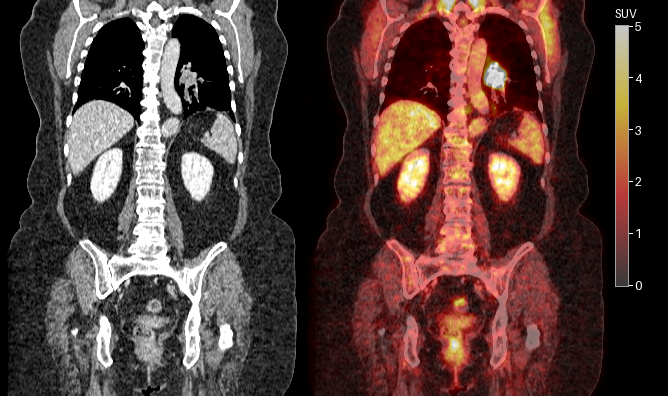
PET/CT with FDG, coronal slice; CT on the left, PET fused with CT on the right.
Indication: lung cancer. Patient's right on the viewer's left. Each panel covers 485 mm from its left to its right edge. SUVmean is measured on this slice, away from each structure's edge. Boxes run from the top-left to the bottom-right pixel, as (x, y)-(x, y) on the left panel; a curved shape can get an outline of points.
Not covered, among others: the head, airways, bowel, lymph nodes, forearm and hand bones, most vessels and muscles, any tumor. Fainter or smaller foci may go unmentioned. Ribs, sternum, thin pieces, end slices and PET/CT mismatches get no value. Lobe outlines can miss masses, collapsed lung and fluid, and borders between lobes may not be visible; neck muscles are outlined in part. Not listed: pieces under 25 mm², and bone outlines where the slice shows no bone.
The plane lies in the back part of the trunk.
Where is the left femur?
At (218, 323)-(231, 350).
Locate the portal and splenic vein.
At (204, 133)-(209, 138).
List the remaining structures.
Spleen: (201, 114)-(236, 162); SUVmean 2.6
Aorta: (159, 38)-(181, 113) and (161, 118)-(178, 138); SUVmean 2.4
Right scapula: outline (73, 0) (78, 0) (79, 12) (84, 19) (90, 19) (93, 15) (95, 15) (95, 18) (89, 22) (88, 20) (78, 28) (70, 53) (69, 76) (66, 76) (68, 56) (74, 34) (80, 22)
Right ribs: (115, 11)-(126, 16) and (92, 23)-(101, 33) and (137, 23)-(143, 31) and (143, 34)-(144, 40) and (85, 38)-(91, 46) and (80, 51)-(85, 57) and (77, 64)-(83, 72) and (74, 77)-(79, 85) and (72, 94)-(76, 104) and (66, 116)-(70, 127) and (63, 145)-(67, 155) and (68, 175)-(69, 185)
Right kidney: (90, 146)-(122, 202); SUVmean 3.6
Sacrum: (108, 255)-(184, 288); SUVmean 1.4
Left scapula: outline (233, 0) (239, 0) (231, 13) (231, 22) (236, 30) (239, 47) (241, 82) (238, 78) (238, 47) (233, 26) (228, 18) (216, 12) (217, 9) (221, 13) (226, 13)
Right hip bone: (96, 315)-(111, 367); SUVmean 1.1
Left gluteus maximus: (235, 313)-(243, 335) and (223, 373)-(226, 382)
Right gluteus maximus: (48, 280)-(70, 361); SUVmean 0.9
Left ribs: (175, 8)-(201, 16) and (212, 21)-(219, 29) and (166, 24)-(170, 29) and (219, 36)-(225, 44) and (224, 51)-(229, 59) and (227, 66)-(231, 74) and (230, 83)-(234, 91) and (230, 101)-(234, 112) and (237, 124)-(239, 136) and (239, 152)-(242, 162) and (235, 178)-(236, 185)
Left iliacus: (190, 253)-(203, 266)
Right deep back muscles: (129, 0)-(147, 8); overlapped by the focus
Left hip bone: outline (218, 242) (224, 242) (226, 247) (210, 261) (201, 276) (198, 302) (201, 317) (198, 328) (198, 356) (192, 365) (185, 369) (183, 363) (185, 356) (185, 323) (192, 305) (190, 298) (183, 290) (185, 274) (188, 270) (199, 267) (209, 251); SUVmean 1.2
Left gluteus medius: (208, 250)-(245, 320); SUVmean 1.0
Vertebrae (parts of 17 levels): (146, 2)-(162, 12) and (132, 8)-(150, 20) and (159, 8)-(176, 18) and (143, 21)-(165, 38) and (145, 38)-(164, 52) and (143, 51)-(161, 65) and (143, 64)-(158, 76) and (144, 73)-(156, 89) and (143, 90)-(156, 102) and (141, 101)-(158, 117) and (138, 116)-(158, 132) and (137, 133)-(161, 147) and (136, 148)-(163, 164) and (136, 165)-(163, 183) and (137, 186)-(164, 202) and (137, 203)-(163, 220) and (133, 223)-(164, 241) and (129, 240)-(168, 258); SUVmean 2.1
Right lower lobe: (73, 51)-(142, 121); SUVmean 0.8
Liver: (68, 99)-(133, 174); SUVmean 3.1
Left lower lobe: (174, 45)-(234, 121); SUVmean 0.8
Right ilium: outline (84, 238) (89, 240) (96, 250) (105, 255) (111, 292) (101, 299) (96, 296) (96, 268) (89, 253) (82, 249) (79, 243) (79, 240); SUVmean 1.8
Right femur: (73, 330)-(75, 335)
Right upper lobe: (86, 19)-(143, 59); SUVmean 0.6
Left upper lobe: (171, 15)-(226, 68); SUVmean 0.6
Right gluteus medius: (65, 246)-(93, 299); SUVmean 1.1
Left deep back muscles: (159, 0)-(175, 7); no mean, as the focus overlaps it
Right psoas: (118, 176)-(133, 234); SUVmean 1.2
Left kidney: (180, 152)-(213, 202); SUVmean 3.5
Left psoas: (165, 182)-(182, 249); SUVmean 1.4
On PET there is increased uptake at (186, 163)-(196, 168) and (190, 178)-(195, 181), in or next to the left kidney (highest among them: peak above SUV 5, the top of the scale). Increased uptake in or close to the right kidney lies at (97, 176)-(100, 181), (105, 180)-(108, 185) and (111, 160)-(115, 164); brightest of these: peak above SUV 5, the top of the scale.
There is a focus of increased uptake in the left lung field, in or next to the left lower lobe (peak above SUV 5, the top of the scale), at (177, 62)-(198, 87). There is a focus of increased uptake in the left deep back muscles (peak above SUV 5, the top of the scale), at (162, 0)-(170, 7). Focal uptake in the right deep back muscles, at (135, 0)-(146, 10): peak above SUV 5, the top of the scale.